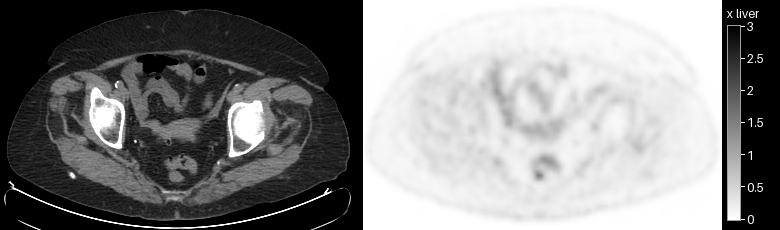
FDG PET/CT, axial slice; left: CT; right: PET, darker meaning more uptake.
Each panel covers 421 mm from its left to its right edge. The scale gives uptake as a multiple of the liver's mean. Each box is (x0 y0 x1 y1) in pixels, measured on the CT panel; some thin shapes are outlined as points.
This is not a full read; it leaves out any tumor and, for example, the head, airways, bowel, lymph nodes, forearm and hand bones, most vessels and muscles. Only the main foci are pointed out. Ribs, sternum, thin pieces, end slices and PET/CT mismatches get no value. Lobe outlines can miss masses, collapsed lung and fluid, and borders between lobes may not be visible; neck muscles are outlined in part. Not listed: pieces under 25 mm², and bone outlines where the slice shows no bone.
Pelvic level.
Anatomy and uptake:
- Left external iliac or femoral artery: (233 84 242 92)
- Right external iliac or femoral artery: (115 81 122 89)
- Left external iliac or femoral vein: (226 90 236 101)
- Right external iliac or femoral vein: (120 88 128 98)
- Left gluteus maximus: outline 290,150 296,151 296,159 281,171 216,200 204,203 194,200 201,188 222,174; mean uptake 0.2 times the liver's
- Right gluteus maximus: outline 63,140 84,147 125,168 154,189 158,196 157,201 145,202 129,197 77,172 60,154 59,145; mean uptake 0.3 times the liver's
- Left gluteus medius: outline 295,118 298,120 296,122 298,124 288,148 280,153 272,152 272,147 293,128 292,124
- Right gluteus medius: (52 95 79 141); mean uptake 0.4 times the liver's
- Left gluteus minimus: outline 280,101 284,103 287,109 287,117 280,132 266,145 265,141 279,118
- Right gluteus minimus: outline 72,86 77,91 79,109 97,139 89,137 69,111 68,95; mean uptake 0.4 times the liver's
- Left iliopsoas: (235 80 272 101); mean uptake 0.3 times the liver's
- Right iliopsoas: (84 74 121 100); mean uptake 0.5 times the liver's
- Left ilium and acetabulum: (228 100 263 156); mean uptake 0.3 times the liver's
- Right ilium and acetabulum: (89 88 124 148); mean uptake 0.4 times the liver's
- Left femur: (239 115 263 136)